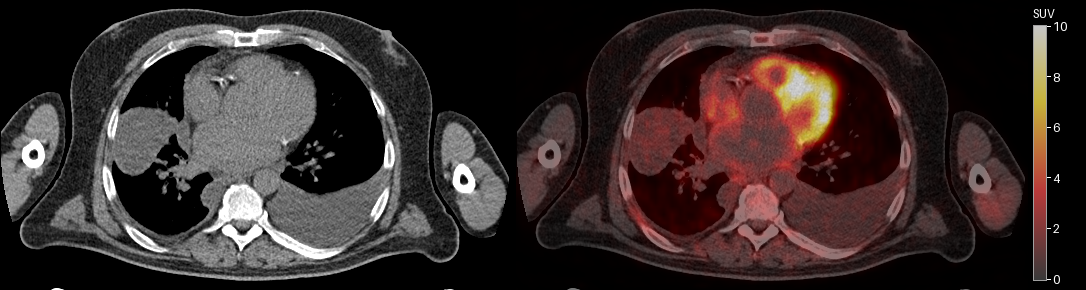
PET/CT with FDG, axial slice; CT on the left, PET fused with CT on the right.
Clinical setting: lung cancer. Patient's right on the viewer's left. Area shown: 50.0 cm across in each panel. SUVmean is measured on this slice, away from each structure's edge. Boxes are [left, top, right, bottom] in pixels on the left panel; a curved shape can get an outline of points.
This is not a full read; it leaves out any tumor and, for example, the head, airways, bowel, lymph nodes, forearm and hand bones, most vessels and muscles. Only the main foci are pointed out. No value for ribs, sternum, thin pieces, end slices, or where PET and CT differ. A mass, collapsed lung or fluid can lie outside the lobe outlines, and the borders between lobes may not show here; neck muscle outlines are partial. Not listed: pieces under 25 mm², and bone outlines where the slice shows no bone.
Thoracic level.
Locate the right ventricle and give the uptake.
At [232, 55, 288, 91]; SUVmean about 4.5.
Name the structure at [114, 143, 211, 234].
Right lower lobe, SUVmean about 1.1.
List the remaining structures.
Left humerus: [453, 164, 474, 192]; SUVmean about 0.5
Sternum: [230, 32, 261, 46]
Left atrium: [197, 117, 277, 169]; SUVmean about 1.4
Left ribs: [322, 47, 344, 62] and [371, 92, 384, 116] and [385, 141, 393, 168] and [371, 190, 387, 223] and outline 263,212 274,229 303,246 336,249 336,253 312,257 276,241 259,223
Right deep back muscles: [191, 237, 234, 262]; SUVmean about 1.0
Right atrium: [183, 70, 222, 122]; SUVmean about 2.7
Myocardium: [257, 75, 317, 139]; SUVmean about 8.8
Left deep back muscles: [244, 240, 288, 265]; SUVmean about 1.1
Left lower lobe: [281, 109, 384, 194]; SUVmean about 0.8
Left upper lobe: outline 295,44 328,55 350,69 367,90 374,111 351,108 322,128 309,132 318,116 318,87 314,73 300,60 269,51; SUVmean about 0.9
Right middle lobe: outline 198,46 216,51 204,55 183,73 180,87 182,117 177,129 156,101 155,107 137,105 121,111 132,87 149,67 172,53 and [169, 134, 176, 143]; SUVmean about 0.6
Vertebrae (parts of two levels): [223, 186, 260, 220] and [224, 226, 236, 231] and [248, 226, 260, 233] and [223, 229, 260, 248]; SUVmean about 2.0
Right humerus: [22, 139, 44, 167]; SUVmean about 0.6
Right ribs: [143, 46, 171, 68] and [107, 110, 117, 139] and [103, 167, 114, 199] and [206, 213, 225, 231] and outline 126,226 137,230 158,247 166,249 166,251 155,251 141,245 129,234
Left ventricle: [252, 87, 303, 131]; SUVmean about 4.5
Aorta: [223, 87, 248, 114] and [254, 169, 279, 194]; SUVmean about 1.3
A focus of increased uptake lies in the chest, right of the midline, next to the right lower lobe and a right rib, at [121, 214, 128, 225]; peak SUV 3.1 in this picture.